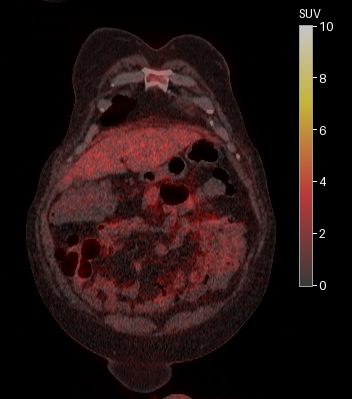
PET/CT with FDG, coronal slice; fused image.
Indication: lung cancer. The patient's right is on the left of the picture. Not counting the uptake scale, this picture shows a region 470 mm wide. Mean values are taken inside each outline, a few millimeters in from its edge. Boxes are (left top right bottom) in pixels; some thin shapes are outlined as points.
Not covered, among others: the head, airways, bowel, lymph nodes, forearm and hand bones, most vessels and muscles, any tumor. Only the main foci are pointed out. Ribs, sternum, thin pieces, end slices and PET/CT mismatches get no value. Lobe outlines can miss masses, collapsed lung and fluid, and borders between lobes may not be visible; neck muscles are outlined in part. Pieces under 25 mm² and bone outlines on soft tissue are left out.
The plane lies in the front part of the trunk.
[{"structure": "gallbladder", "location": "(72 176 85 186)", "uptake": "SUVmean about 1.1"}, {"structure": "liver", "location": "(58 127 200 190)", "uptake": "SUVmean about 2.2"}, {"structure": "right middle lobe", "location": "(100 96 133 125)", "uptake": "SUVmean about 0.3"}, {"structure": "stomach", "location": "(138 139 221 183)", "uptake": "SUVmean about 0.5"}, {"structure": "sternum", "location": "(143 67 170 91)"}]